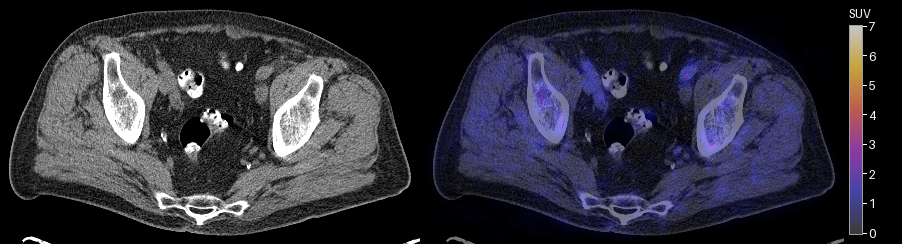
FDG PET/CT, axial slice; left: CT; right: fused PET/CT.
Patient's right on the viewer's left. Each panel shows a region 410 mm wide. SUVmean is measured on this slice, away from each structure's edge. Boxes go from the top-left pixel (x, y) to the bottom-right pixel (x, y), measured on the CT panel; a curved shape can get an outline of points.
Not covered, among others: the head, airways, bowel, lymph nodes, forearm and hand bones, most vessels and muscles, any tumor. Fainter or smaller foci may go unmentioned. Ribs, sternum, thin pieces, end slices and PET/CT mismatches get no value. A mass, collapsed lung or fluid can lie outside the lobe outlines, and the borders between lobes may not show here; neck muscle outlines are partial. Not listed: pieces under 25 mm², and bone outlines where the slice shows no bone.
The slice passes through the pelvis.
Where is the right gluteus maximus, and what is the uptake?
At (37, 136) to (155, 209); SUVmean 0.5.
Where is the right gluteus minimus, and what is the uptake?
At (77, 56) to (113, 134); SUVmean 0.8.
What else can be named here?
Sacrum: (156, 193) to (247, 225); SUVmean 0.6
Left gluteus minimus: outline (336, 83) (346, 87) (340, 123) (317, 149) (302, 152) (321, 125) (327, 109) (328, 90); SUVmean 0.7
Right iliopsoas: outline (104, 41) (119, 44) (152, 70) (156, 86) (149, 97) (140, 97) (131, 88) (119, 56) (100, 48); SUVmean 0.6
Right external iliac artery: outline (156, 59) (164, 61) (172, 70) (176, 88) (180, 93) (178, 106) (170, 102) (170, 83) (157, 68)
Right iliac vein: (159, 75) to (169, 94)
Left iliopsoas: (270, 59) to (330, 105); SUVmean 0.6
Right gluteus medius: (42, 64) to (89, 146); SUVmean 0.8
Left ilium: (273, 75) to (323, 155); SUVmean 1.0
Left gluteus medius: (293, 90) to (375, 172); SUVmean 0.7
Left iliac artery: (257, 66) to (273, 78)
Left gluteus maximus: (247, 167) to (370, 219); SUVmean 0.6
Left external iliac vein: (254, 81) to (267, 103)
Right ilium: (102, 53) to (144, 143); SUVmean 1.1